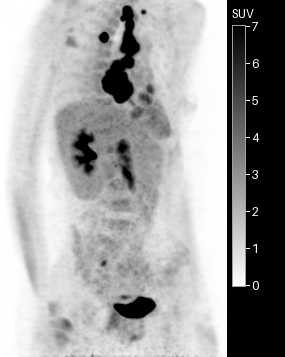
MIP of an FDG PET scan, seen from 45° right of the front (right anterior oblique), from the shoulders to the upper thighs; darker means more uptake.
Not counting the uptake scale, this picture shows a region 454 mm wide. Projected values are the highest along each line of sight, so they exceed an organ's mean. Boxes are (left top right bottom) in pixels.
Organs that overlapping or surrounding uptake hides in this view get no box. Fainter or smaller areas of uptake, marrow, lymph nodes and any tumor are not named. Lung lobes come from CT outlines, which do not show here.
Organs that stand out:
Heart: (107 77 171 138); peak over SUV 7, where the scale ends
Liver: (55 100 164 203); projected value about SUV 2.9
Right kidney: (66 124 102 182); peak over SUV 7, where the scale ends
Left kidney: (110 137 141 198); peak over SUV 7, where the scale ends
Urinary bladder: (110 295 158 320); peak over SUV 7, where the scale ends
An area of increased uptake lies in the chest, covering (100 4 142 94); peak over SUV 7, where the scale ends. Focal uptake in the chest, at (112 95 116 101): peak over SUV 7, where the scale ends. There is a focus of increased uptake in the lower neck or upper chest, left of the midline (peak over SUV 7, where the scale ends), at (140 8 147 15). Focal uptake over a left rib, at (145 83 155 95): peak SUV 5.7 in this picture.
Further increased uptake at (109 311 119 324) and (100 259 107 267) (brightest of these: peak SUV 5.9 in this picture) lies outside the named organs, though on this projection it may overlap them.